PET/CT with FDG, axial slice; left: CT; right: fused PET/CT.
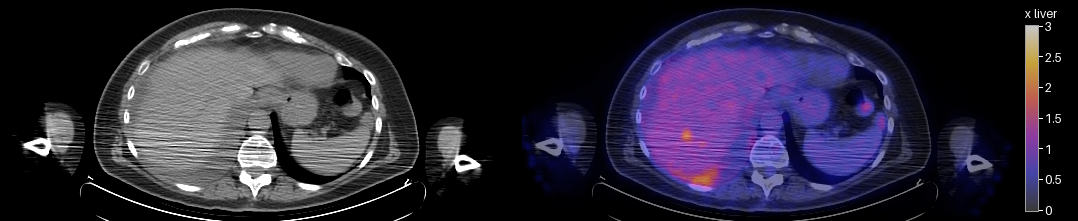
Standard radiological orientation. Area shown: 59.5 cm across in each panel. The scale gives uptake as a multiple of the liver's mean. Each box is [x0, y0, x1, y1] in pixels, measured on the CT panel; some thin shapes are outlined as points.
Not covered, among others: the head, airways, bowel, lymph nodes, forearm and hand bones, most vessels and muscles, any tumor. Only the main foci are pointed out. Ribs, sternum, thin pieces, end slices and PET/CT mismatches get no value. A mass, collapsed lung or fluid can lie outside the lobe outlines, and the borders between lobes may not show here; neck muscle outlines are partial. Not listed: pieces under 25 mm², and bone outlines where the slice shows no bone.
Level of the lung bases and upper abdomen.
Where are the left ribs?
At [338, 55, 351, 66] and [364, 71, 374, 84] and [372, 96, 377, 108] and [376, 118, 380, 131] and [360, 151, 372, 167] and [297, 183, 320, 189].
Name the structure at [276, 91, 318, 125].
Stomach, mean uptake 0.7 times the liver's.
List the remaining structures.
Right ventricle: [274, 51, 310, 74]; mean uptake 0.4 times the liver's
Left humerus: [454, 155, 478, 170]; mean uptake 0.2 times the liver's
Left deep back muscles: [260, 181, 302, 200]; mean uptake 0.3 times the liver's
Sternum: [251, 32, 258, 36]
Aorta: [248, 109, 270, 129]; mean uptake 0.7 times the liver's
Left lower lobe: outline 271,114 275,118 279,138 288,156 312,175 334,177 333,179 324,183 310,183 298,180 284,170 276,154 and outline 344,67 352,68 364,76 369,85 369,95 367,94 367,86 364,82 357,78 349,78 344,71
Right deep back muscles: [209, 181, 249, 198]; mean uptake 0.5 times the liver's
Left ventricle: [311, 63, 329, 77]
Right ribs: [138, 61, 148, 74] and [128, 86, 133, 98] and [124, 110, 128, 122] and [127, 140, 136, 156] and [176, 184, 199, 190]
Myocardium: [298, 56, 335, 87]
Spleen: [292, 126, 369, 175]; mean uptake 0.7 times the liver's
Right humerus: [26, 139, 50, 154]; mean uptake 0.2 times the liver's
Liver: [133, 49, 278, 170]; here 1.0 times the whole liver's mean
Vertebrae (parts of two levels): [238, 135, 275, 167] and [250, 161, 264, 166] and [240, 171, 249, 177] and [260, 174, 269, 179] and [240, 178, 269, 195]